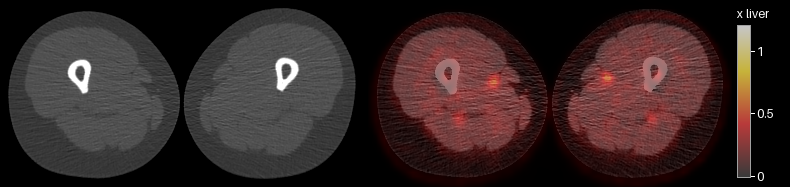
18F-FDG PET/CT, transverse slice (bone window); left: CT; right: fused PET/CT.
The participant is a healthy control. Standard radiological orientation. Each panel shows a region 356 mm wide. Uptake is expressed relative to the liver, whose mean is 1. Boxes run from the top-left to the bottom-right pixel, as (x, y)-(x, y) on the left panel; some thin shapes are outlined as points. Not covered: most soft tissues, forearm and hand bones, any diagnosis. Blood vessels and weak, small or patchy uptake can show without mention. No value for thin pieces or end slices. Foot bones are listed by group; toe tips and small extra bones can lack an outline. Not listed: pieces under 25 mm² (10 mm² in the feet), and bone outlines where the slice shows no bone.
Thighs.
Outlined structures:
Left femur: (274, 56)-(299, 91); mean uptake 0.2 times the liver's
Right femur: (67, 58)-(91, 94); mean uptake 0.2 times the liver's